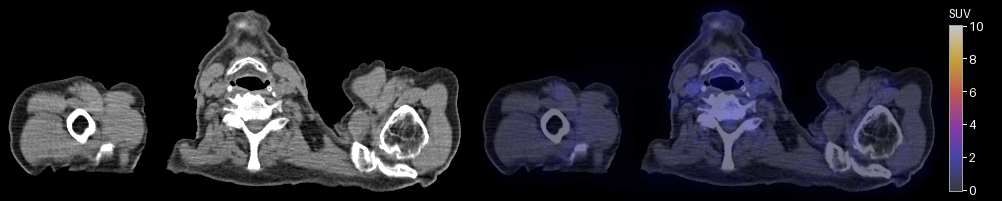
18F-FDG PET/CT, transverse slice; CT on the left, PET fused with CT on the right.
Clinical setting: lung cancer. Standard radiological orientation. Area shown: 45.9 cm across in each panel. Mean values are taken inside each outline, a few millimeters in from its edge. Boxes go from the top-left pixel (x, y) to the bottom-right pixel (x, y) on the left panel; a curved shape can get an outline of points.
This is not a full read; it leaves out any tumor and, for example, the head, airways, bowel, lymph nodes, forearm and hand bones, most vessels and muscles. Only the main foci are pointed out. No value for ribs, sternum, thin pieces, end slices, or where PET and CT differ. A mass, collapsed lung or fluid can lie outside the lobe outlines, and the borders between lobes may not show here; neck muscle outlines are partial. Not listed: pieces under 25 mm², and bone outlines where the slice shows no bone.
Lower neck.
On this slice:
- Left deep back muscles (part): (260, 138) to (287, 161); SUVmean 0.5
- Right deep back muscles (part): (214, 135) to (244, 160); SUVmean 0.6
- Left clavicle: (351, 143) to (376, 170); SUVmean 0.5
- Left humerus: (380, 105) to (427, 160); SUVmean 0.4
- Right humerus: (67, 109) to (95, 142); SUVmean 0.4
- Left scapula: (375, 154) to (415, 177); SUVmean 0.5
- Right scapula: (97, 144) to (112, 159)
- Cervical vertebrae (parts of two levels): (231, 93) to (281, 118) and outline (226, 115) (241, 119) (242, 125) (254, 135) (274, 119) (287, 119) (282, 128) (266, 132) (256, 144) (258, 168) (249, 168) (249, 142) (240, 128) (227, 125) (223, 120); SUVmean 1.3